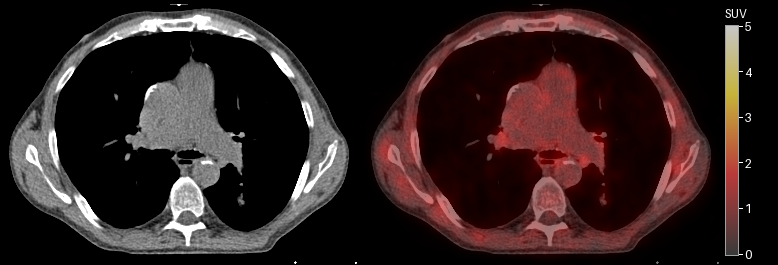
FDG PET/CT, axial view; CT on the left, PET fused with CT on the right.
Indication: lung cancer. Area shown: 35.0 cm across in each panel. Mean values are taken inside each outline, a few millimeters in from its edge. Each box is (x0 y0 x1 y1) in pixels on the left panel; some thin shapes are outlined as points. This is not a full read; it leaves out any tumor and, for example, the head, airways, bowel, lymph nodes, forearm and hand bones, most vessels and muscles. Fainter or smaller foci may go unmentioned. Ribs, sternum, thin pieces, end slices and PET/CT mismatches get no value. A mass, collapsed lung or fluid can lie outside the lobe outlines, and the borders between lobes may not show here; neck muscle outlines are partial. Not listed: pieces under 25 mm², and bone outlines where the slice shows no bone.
The slice passes through the chest.
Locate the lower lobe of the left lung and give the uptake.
At (204 159 300 230); mean SUV 0.4.
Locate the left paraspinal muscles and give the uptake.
At (192 231 223 247); mean SUV 0.8.
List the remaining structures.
Left ribs: (237 29 256 41) and (272 52 293 76) and (303 103 313 127) and (290 163 308 201)
Right paraspinal muscles: (144 231 182 247); mean SUV 0.9
Pulmonary artery: (138 66 240 161); mean SUV 1.1
Upper lobe of the left lung: (192 34 308 167); mean SUV 0.3
Right ribs: (93 32 120 48) and (56 68 72 91) and (49 131 59 170) and (76 196 100 227)
Upper lobe of the right lung: (55 32 191 199); mean SUV 0.3
Lower lobe of the right lung: (87 162 179 227); mean SUV 0.3
Right scapula: outline 30,145 37,151 38,161 45,176 56,190 69,197 70,203 65,202 54,192 41,170 26,158 26,151
Left scapula: outline 334,142 336,142 336,150 331,164 317,178 311,188 304,191 305,186 316,175 319,164 325,159 328,148
Aorta: (147 83 177 116) and (192 160 219 187); mean SUV 1.0
Vertebrae (parts of two levels): (161 179 205 231) and (184 232 189 244); mean SUV 1.0
Sternum: (157 16 197 31)